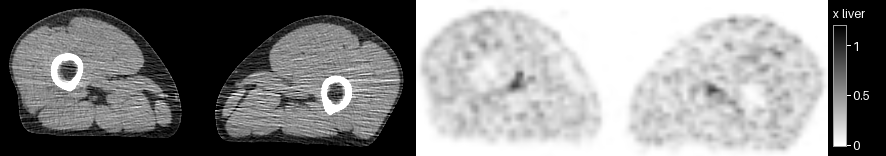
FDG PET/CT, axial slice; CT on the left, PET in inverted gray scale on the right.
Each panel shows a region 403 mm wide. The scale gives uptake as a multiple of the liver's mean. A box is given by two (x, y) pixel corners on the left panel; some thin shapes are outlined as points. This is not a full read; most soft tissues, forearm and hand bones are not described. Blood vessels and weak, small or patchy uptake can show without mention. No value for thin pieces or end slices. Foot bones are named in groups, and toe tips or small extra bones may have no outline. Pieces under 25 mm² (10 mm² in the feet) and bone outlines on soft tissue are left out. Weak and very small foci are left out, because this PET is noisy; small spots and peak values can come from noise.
The slice passes through the thighs.
Anatomy and uptake:
Left femur: (321, 75)-(352, 114); about 0.1 x liver
Right femur: (50, 52)-(83, 91); about 0.1 x liver